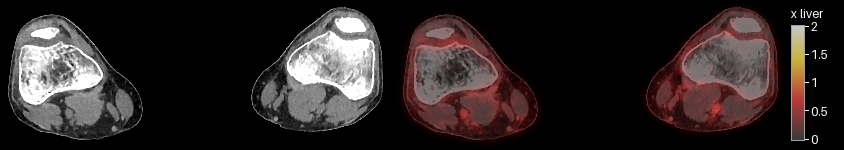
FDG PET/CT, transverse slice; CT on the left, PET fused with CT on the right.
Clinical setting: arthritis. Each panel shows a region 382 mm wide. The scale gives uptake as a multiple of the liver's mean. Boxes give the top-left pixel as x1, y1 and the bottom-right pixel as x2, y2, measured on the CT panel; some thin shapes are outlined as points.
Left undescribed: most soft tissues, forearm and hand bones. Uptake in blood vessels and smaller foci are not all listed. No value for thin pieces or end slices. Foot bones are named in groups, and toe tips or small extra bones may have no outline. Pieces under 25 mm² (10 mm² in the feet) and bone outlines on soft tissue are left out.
Knee region.
Anatomy and uptake:
- Left femur: x1=288 y1=31 x2=374 y2=101; about 0.1 x liver
- Right femur: x1=19 y1=42 x2=102 y2=105; about 0.1 x liver
- Left kneecap: x1=335 y1=16 x2=368 y2=31; about 0.1 x liver
- Right kneecap: x1=30 y1=25 x2=58 y2=38